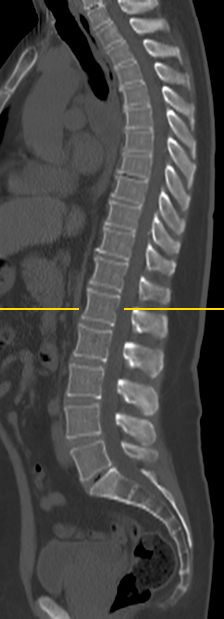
The yellow line on this side view shows where the following axial slice lies.
The slice is at L1.
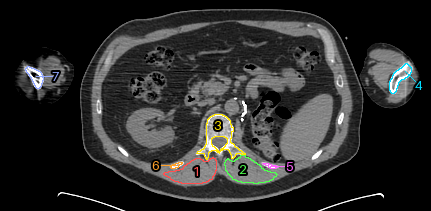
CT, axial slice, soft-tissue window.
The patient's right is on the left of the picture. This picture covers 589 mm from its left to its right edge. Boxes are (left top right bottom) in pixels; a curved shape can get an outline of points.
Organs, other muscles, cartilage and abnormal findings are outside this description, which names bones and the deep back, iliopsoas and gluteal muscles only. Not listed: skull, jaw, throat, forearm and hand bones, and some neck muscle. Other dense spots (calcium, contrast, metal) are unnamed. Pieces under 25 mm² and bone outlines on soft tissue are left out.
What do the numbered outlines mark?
1: right deep back muscles
2: left deep back muscles
3: L1 vertebra
4: left humerus
5: left 12th rib
6: right 12th rib
7: right humerus
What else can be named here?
Left 9th rib: (337 75 342 85)
Left 10th rib: (339 113 342 123)
Left 11th rib: (312 151 321 159)
Right 10th rib: (96 100 100 113)
Right 11th rib: (118 147 127 156)
Left psoas: (237 129 239 139)
Right psoas: (200 135 202 141)